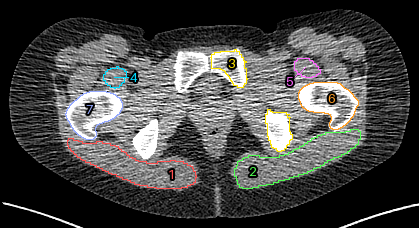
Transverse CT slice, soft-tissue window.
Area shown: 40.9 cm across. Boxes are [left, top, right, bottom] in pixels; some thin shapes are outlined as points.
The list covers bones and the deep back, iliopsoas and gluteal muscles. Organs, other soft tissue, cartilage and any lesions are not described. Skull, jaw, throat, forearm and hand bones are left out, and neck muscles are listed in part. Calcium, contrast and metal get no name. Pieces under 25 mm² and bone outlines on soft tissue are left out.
Pelvic level.
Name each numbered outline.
1: right gluteus maximus
2: left gluteus maximus
3: left hip bone
4: right iliopsoas
5: left iliopsoas
6: left femur
7: right femur
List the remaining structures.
Right pubic bone: [173, 52, 207, 91]
Right ischium: [133, 118, 158, 159]